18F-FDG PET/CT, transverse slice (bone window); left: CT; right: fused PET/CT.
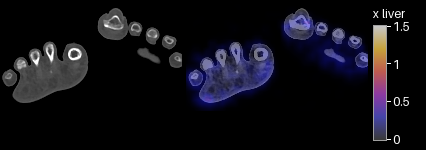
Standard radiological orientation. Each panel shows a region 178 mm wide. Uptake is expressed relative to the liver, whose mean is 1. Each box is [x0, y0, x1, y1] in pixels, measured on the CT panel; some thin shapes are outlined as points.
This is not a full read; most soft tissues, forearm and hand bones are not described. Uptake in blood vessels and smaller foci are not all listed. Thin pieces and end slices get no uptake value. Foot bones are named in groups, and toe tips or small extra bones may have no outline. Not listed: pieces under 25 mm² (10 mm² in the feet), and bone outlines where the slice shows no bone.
Ankle or foot level.
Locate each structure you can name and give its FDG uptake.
[{"structure": "left toe bones", "location": "[106, 13, 122, 29] and [149, 28, 156, 36] and [132, 23, 139, 30] and [166, 37, 173, 44]"}, {"structure": "right toe bones", "location": "[68, 46, 80, 59] and [45, 43, 53, 59] and [31, 50, 39, 64] and [17, 59, 25, 69]"}]